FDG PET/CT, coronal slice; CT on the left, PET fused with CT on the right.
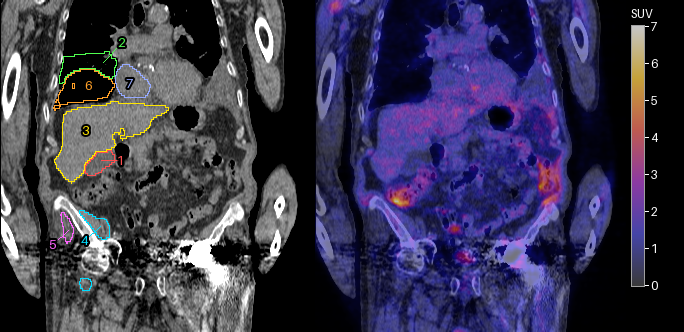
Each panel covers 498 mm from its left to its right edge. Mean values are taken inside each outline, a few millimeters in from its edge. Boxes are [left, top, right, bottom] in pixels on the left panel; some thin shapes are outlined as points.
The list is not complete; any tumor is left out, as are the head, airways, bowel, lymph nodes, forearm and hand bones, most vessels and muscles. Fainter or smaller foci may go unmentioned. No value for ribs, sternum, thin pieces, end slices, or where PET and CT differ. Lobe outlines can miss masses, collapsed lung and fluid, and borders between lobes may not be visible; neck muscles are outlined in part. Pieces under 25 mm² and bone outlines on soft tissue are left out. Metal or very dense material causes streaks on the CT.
The plane lies in the middle of the trunk.
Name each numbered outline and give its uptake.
1: gallbladder, SUVmean 1.0, below the liver
2: right middle lobe, SUVmean 0.6, well below the liver
3: liver, SUVmean 1.9
4: right iliopsoas, SUVmean 1.2
5: right gluteus minimus, SUVmean 0.7
6: right lower lobe, SUVmean 0.4, well below the liver
7: right atrium, SUVmean 1.6, below the liver
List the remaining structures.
Left upper lobe: [157, 0, 220, 76]; SUVmean 0.5, well below the liver
Right upper lobe: [63, 0, 128, 55]; SUVmean 0.5, well below the liver
Pancreas: outline 163,126 169,126 176,131 186,131 191,133 192,136 186,140 182,138 173,142 164,134 145,136 144,142 146,143 148,164 142,170 138,170 135,168 136,161 132,151 132,141 139,139 143,135 148,135 153,129 158,131; SUVmean 1.6, below the liver
Stomach: [170, 105, 205, 132]; SUVmean 0.7, well below the liver
Myocardium: outline 165,58 182,58 197,69 201,77 197,97 191,100 170,100 169,98 159,97 155,93 152,81 168,94 187,94 194,83 193,75 189,68 177,63 162,63; SUVmean 1.8, similar to the liver
Left ventricle: [152, 62, 193, 93]; SUVmean 1.7, similar to the liver
Aorta: [148, 6, 167, 22]; SUVmean 1.6, below the liver
Left external iliac or femoral artery: [185, 231, 189, 239]
Right external iliac artery: [113, 231, 117, 235]
Right iliac vein: [115, 234, 121, 239]
Portal and splenic vein: [145, 135, 162, 143]
Pulmonary artery: [129, 24, 170, 52]; SUVmean 1.6, below the liver
Left iliopsoas: outline 224,210 222,218 215,225 212,232 206,237 198,237 197,234 202,227 209,221 217,218; SUVmean 1.2
Left hip bone: outline 231,203 239,204 242,210 242,217 223,227 219,241 208,254 198,254 193,260 187,260 186,262 173,256 180,240 205,240 208,238 224,217; SUVmean 1.6
Left pubic bone: [157, 272, 165, 295]; SUVmean 1.5
Right ilium and acetabulum: outline 58,195 62,195 72,204 98,240 114,238 118,242 121,252 116,263 109,258 107,260 95,248 86,247 84,236 77,230 70,214 62,207 54,209 53,204; SUVmean 1.4
Right pubic bone: [136, 278, 144, 293]; SUVmean 1.3
Left femur: [188, 240, 210, 265]; SUVmean 0.5
Right femur: [82, 248, 108, 273]; SUVmean 0.8
Left humerus: [255, 17, 272, 61]; SUVmean 0.9
Right humerus: [2, 53, 20, 119]; SUVmean 0.8
Right scapula: [35, 0, 44, 3]
Right ribs: [63, 11, 67, 22] and [59, 32, 64, 40] and [57, 53, 62, 63] and [51, 75, 56, 89] and [43, 105, 48, 121]
Left ribs: [212, 0, 217, 7] and [216, 15, 222, 25] and [221, 38, 226, 46] and [227, 62, 234, 76] and [237, 90, 241, 106]
A focus of increased uptake lies at the level of the chest, 19 cm right of the midline, at [15, 0, 24, 10]; peak SUV 3.8 in this picture.
Further areas of uptake in the abdomen or pelvis: [76, 197, 92, 205], [223, 182, 231, 188], [229, 199, 235, 203], [138, 227, 141, 230], [230, 171, 233, 175] and [224, 163, 225, 168]; highest among them: peak SUV 6.8 in this picture.